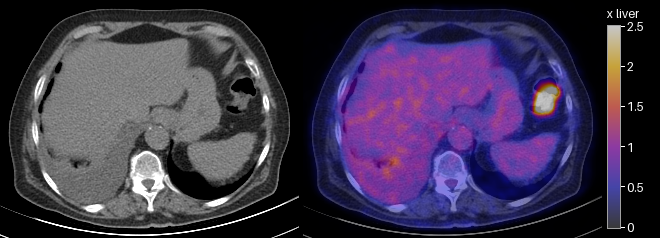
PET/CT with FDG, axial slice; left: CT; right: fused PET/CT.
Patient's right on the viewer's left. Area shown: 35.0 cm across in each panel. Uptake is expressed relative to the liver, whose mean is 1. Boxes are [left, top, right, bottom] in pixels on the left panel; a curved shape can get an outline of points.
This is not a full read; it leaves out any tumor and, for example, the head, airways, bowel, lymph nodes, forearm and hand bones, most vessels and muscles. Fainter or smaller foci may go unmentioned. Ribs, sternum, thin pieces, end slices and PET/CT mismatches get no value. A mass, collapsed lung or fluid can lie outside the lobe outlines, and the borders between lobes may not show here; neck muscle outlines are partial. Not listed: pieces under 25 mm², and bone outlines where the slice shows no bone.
Level of the lung bases and upper abdomen.
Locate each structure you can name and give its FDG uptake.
| Structure | Location | Uptake |
|---|---|---|
| liver | [43, 38, 189, 157] | here 1.0 times the whole liver's mean |
| lower lobe of the left lung | outline 168,161 178,171 197,173 206,184 217,189 235,184 248,176 229,193 213,198 198,198 178,187 169,172 | about 0.3 x liver |
| lower lobe of the right lung | [45, 83, 51, 94] | - |
| spleen | [187, 133, 255, 179] | about 0.8 x liver |
| stomach with its contents | [165, 67, 221, 142] | about 0.9 x liver |
| aorta | [145, 125, 168, 148] | about 0.9 x liver |
| IVC | [122, 111, 132, 120] | - |
| left paraspinal muscles | [154, 194, 196, 212] | about 0.3 x liver |
| right paraspinal muscles | [108, 196, 146, 215] | about 0.4 x liver |
| vertebrae (parts of two levels) | [131, 151, 163, 190] and [138, 191, 155, 210] | about 0.6 x liver |
| right ribs | [35, 76, 44, 99] and [32, 123, 38, 144] and [43, 172, 59, 194] and [85, 205, 102, 211] | - |
| left ribs | [246, 61, 258, 76] and [263, 95, 268, 111] and [258, 143, 268, 165] and [164, 177, 177, 191] and [206, 198, 228, 206] | - |
Focal uptake in the lower chest or upper abdomen, left of the midline, at [232, 85, 255, 113]: peak above the display maximum of 2.5 x liver.